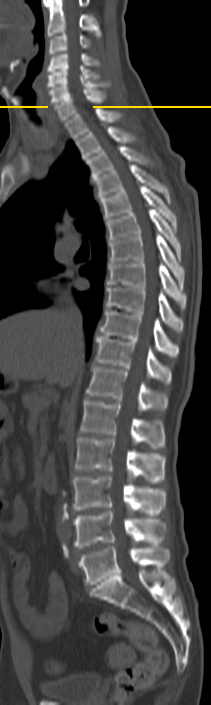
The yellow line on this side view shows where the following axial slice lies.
The slice is at C7.
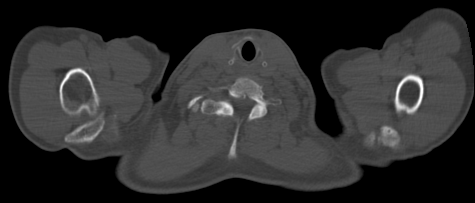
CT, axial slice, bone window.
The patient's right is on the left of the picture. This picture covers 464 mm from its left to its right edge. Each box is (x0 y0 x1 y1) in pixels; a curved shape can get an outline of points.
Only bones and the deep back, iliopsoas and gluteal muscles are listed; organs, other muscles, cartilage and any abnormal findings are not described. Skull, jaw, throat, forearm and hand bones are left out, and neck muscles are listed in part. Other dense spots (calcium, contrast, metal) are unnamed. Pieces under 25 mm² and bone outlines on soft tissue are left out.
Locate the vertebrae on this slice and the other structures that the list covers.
[{"structure": "C7 vertebra", "location": "outline 238,79 249,79 261,85 261,97 265,101 275,98 281,103 268,104 264,115 248,120 257,101 232,97 227,89 210,89 232,85 and (225 110 232 115)"}, {"structure": "part of T1", "location": "(201 99 232 115) and (230 131 237 155)"}, {"structure": "right 1st rib", "location": "(189 97 201 109)"}, {"structure": "left clavicle", "location": "(365 132 374 144)"}, {"structure": "left humerus", "location": "(394 72 423 116)"}, {"structure": "right humerus", "location": "(59 67 101 117)"}, {"structure": "left scapula", "location": "(378 126 399 148)"}, {"structure": "right scapula", "location": "(65 111 103 143)"}, {"structure": "left deep back muscles (part)", "location": "(241 122 273 154)"}, {"structure": "right deep back muscles (part)", "location": "(197 119 230 151)"}]